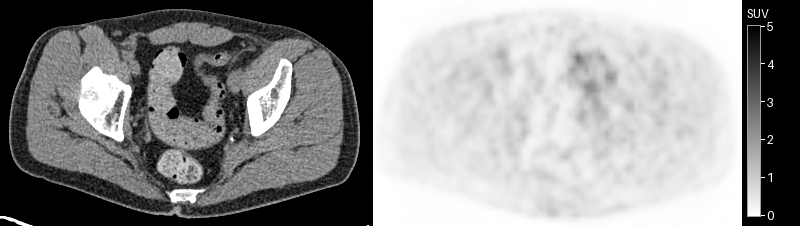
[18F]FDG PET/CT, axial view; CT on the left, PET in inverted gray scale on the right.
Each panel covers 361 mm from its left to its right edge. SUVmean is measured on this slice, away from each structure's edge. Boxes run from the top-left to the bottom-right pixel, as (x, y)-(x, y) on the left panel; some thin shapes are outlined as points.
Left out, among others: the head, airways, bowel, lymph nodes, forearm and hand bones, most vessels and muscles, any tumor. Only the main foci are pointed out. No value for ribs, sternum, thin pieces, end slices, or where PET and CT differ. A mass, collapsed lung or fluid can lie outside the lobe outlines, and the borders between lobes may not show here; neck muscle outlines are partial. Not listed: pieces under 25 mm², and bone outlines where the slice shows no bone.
Pelvic level.
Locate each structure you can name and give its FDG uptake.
On this slice:
Left external iliac artery: (237, 67)-(242, 73)
Right external iliac or femoral artery: (123, 51)-(132, 59)
Left external iliac vein: (228, 70)-(241, 92)
Right external iliac or femoral vein: (129, 59)-(139, 75)
Left gluteus maximus: (208, 137)-(336, 198); SUVmean about 0.5
Right gluteus maximus: outline (31, 108) (52, 130) (91, 143) (116, 157) (129, 170) (148, 180) (158, 190) (158, 195) (149, 198) (91, 173) (57, 166) (39, 158) (29, 146); SUVmean about 0.5
Left gluteus medius: (271, 60)-(339, 147); SUVmean about 0.7
Right gluteus medius: (29, 47)-(61, 126); SUVmean about 0.6
Left gluteus minimus: (279, 60)-(310, 127); SUVmean about 0.7
Right gluteus minimus: outline (65, 73) (71, 79) (76, 109) (88, 126) (72, 118) (63, 106) (57, 87); SUVmean about 0.7
Left iliopsoas: (242, 42)-(296, 90); SUVmean about 0.7
Right iliopsoas: (88, 34)-(127, 78); SUVmean about 0.7
Left ilium: (247, 59)-(292, 135); SUVmean about 0.9
Right ilium and acetabulum: (80, 67)-(130, 140); SUVmean about 0.8
Sacrum: (169, 190)-(197, 201)